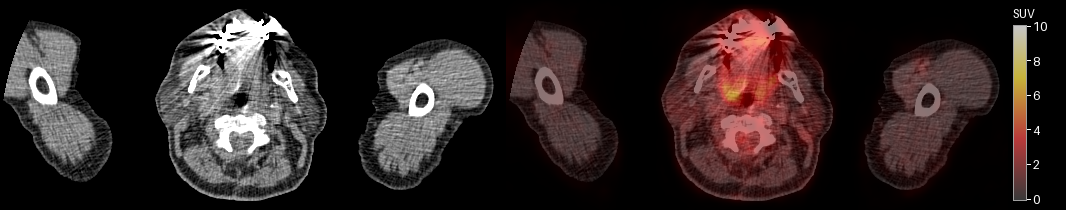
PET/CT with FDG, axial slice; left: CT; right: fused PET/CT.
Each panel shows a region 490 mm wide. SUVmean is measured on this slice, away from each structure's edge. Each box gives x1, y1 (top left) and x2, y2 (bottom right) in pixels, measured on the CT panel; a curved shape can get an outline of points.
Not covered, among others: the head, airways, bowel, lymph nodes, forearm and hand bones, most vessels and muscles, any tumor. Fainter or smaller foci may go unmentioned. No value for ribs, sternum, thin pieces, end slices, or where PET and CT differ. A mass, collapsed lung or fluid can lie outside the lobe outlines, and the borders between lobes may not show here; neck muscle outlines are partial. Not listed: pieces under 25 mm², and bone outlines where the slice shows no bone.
Level of the upper cervical spine.
| Structure | Location | Uptake |
|---|---|---|
| left humerus | x1=409 y1=84 x2=433 y2=117 | mean SUV 0.5 |
| right humerus | x1=29 y1=67 x2=56 y2=104 | mean SUV 0.7 |
| cervical vertebra | x1=215 y1=114 x2=268 y2=152 | mean SUV 2.2 |
Increased uptake at the level of the upper neck, near the midline, in front of the spine covers x1=214 y1=65 x2=271 y2=103 (SUV up to 6.3 here). There is a focus of increased uptake at the level of the upper neck, over 4 cm in front of the spine (SUV up to 4.6 here), at x1=235 y1=31 x2=264 y2=56.